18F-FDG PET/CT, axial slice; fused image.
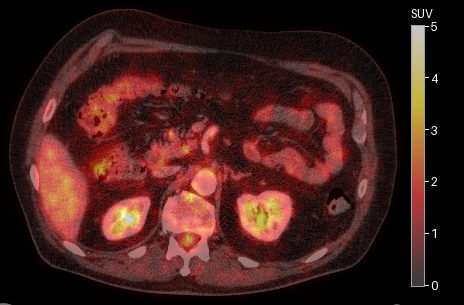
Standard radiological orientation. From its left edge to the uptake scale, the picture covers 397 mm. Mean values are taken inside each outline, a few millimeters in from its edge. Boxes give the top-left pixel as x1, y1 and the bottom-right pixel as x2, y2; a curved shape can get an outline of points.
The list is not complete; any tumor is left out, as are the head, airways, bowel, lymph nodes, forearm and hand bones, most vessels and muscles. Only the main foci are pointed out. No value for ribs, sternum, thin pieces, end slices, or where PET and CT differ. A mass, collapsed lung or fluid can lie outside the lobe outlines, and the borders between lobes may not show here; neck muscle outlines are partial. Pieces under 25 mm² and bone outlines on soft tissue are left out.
Abdomen.
[{"structure": "left adrenal gland", "location": "x1=231 y1=171 x2=250 y2=179"}, {"structure": "left kidney", "location": "x1=237 y1=191 x2=290 y2=241", "uptake": "SUVmean 2.5"}, {"structure": "right kidney", "location": "x1=103 y1=197 x2=150 y2=240", "uptake": "SUVmean 2.9"}, {"structure": "liver", "location": "x1=39 y1=134 x2=88 y2=238", "uptake": "SUVmean 2.1"}, {"structure": "pancreas", "location": "x1=152 y1=130 x2=195 y2=158", "uptake": "SUVmean 1.6"}, {"structure": "aorta", "location": "x1=192 y1=170 x2=216 y2=193", "uptake": "SUVmean 1.8"}, {"structure": "inferior vena cava", "location": "x1=154 y1=167 x2=178 y2=176"}, {"structure": "left deep back muscles", "location": "x1=194 y1=253 x2=270 y2=284", "uptake": "SUVmean 0.8"}, {"structure": "right deep back muscles", "location": "x1=106 y1=250 x2=178 y2=278", "uptake": "SUVmean 0.8"}, {"structure": "vertebrae (parts of two levels)", "location": "x1=163 y1=191 x2=215 y2=235 and x1=197 y1=237 x2=208 y2=260 and x1=166 y1=239 x2=176 y2=258 and x1=172 y1=247 x2=202 y2=275", "uptake": "SUVmean 2.3"}, {"structure": "right ribs", "location": "x1=43 y1=100 x2=54 y2=121 and x1=31 y1=167 x2=38 y2=190 and x1=65 y1=242 x2=85 y2=255 and x1=129 y1=247 x2=145 y2=256"}, {"structure": "left ribs", "location": "x1=354 y1=133 x2=365 y2=143 and x1=359 y1=180 x2=365 y2=196 and x1=305 y1=250 x2=325 y2=261 and x1=239 y1=257 x2=256 y2=266"}]
Increased uptake in or close to the right kidney lies at x1=121 y1=211 x2=137 y2=223; peak above SUV 5, the top of the scale.